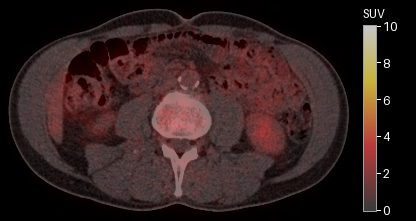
[18F]FDG PET/CT, axial slice; PET fused with CT.
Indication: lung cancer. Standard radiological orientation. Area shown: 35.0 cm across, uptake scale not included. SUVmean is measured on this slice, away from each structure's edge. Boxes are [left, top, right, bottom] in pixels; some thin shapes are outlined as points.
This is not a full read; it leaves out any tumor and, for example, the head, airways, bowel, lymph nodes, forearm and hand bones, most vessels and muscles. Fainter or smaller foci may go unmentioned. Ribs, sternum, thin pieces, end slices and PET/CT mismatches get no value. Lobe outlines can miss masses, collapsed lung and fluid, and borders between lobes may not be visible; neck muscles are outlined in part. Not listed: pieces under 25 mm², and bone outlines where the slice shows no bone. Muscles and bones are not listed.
The slice passes through the abdomen.
| Structure | Location | Uptake |
|---|---|---|
| left kidney | [247, 115, 283, 151] | SUVmean about 2.1 |
| right kidney | [95, 116, 109, 129] | - |
| liver | [47, 66, 66, 142] | SUVmean about 1.4 |
| aorta | [179, 70, 198, 88] | SUVmean about 1.1 |